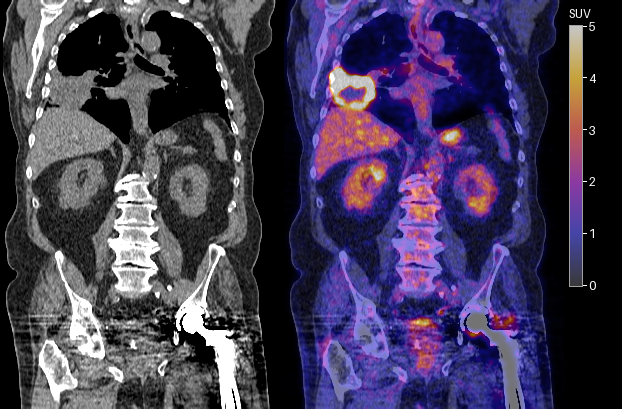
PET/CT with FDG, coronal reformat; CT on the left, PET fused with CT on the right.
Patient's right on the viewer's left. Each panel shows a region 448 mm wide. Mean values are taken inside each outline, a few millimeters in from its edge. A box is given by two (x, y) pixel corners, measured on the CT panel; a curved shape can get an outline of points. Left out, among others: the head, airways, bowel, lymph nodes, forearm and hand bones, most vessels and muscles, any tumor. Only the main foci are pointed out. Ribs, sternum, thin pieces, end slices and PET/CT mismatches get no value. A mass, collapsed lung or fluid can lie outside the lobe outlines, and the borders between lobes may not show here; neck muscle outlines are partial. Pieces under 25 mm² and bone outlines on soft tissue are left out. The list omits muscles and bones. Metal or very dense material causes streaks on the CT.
The plane lies in the middle of the trunk.
Left adrenal at (164, 150)-(169, 160). Right adrenal at (107, 146)-(116, 157). Bladder, outline (128, 325) (140, 328) (141, 333) (144, 336) (149, 336) (151, 339) (139, 337) (138, 335) (131, 335) (131, 332) (135, 332) (136, 330) (128, 329), SUV up to 2.9 here. The left kidney is at (169, 163)-(207, 217), mean SUV 2.4. Right kidney (57, 158)-(102, 209): mean SUV 3.0. Liver (30, 109)-(115, 179): mean SUV 2.7. Lower lobe of the left lung (149, 71)-(229, 132): mean SUV 0.5. The lower lobe of the right lung is at (83, 88)-(129, 142) and outline (115, 62) (116, 63) (114, 65) (111, 65) (107, 70) (105, 70) (100, 65) (97, 68) (86, 68) (80, 74) (70, 74) (69, 72) (67, 74) (66, 72) (63, 72) (64, 69) (74, 68) (75, 66) (88, 66) (89, 64) (114, 64) and (98, 66)-(122, 85), mean SUV 0.8. The upper lobe of the left lung is at (147, 11)-(215, 72), mean SUV 0.5. Upper lobe of the right lung, (57, 13)-(125, 70), mean SUV 0.5. The pancreas is at (182, 148)-(195, 153). Stomach with its contents (154, 129)-(176, 145): mean SUV 4.3; in or next to it: peak above the display maximum of SUV 5. Left atrium: (122, 79)-(144, 98). Aorta, (142, 156)-(158, 179) and (141, 32)-(159, 50), mean SUV 2.1. The left iliac artery is at (166, 285)-(175, 297). Left iliac vein, (152, 280)-(174, 305), mean SUV 1.5. The right iliac vein is at (108, 287)-(115, 297). Portal or splenic vein: (176, 146)-(181, 149). Pulmonary artery (152, 54)-(167, 67): mean SUV 2.3.
Increased uptake in or close to the bladder lies at (132, 321)-(135, 324) and (138, 321)-(141, 324); brightest of these: SUV up to 4.6 here. On PET there is increased uptake at (187, 203)-(190, 205), in or next to the left kidney (SUV up to 4.3 here). On PET there is increased uptake at (86, 167)-(98, 179), in or next to the right kidney (peak above the display maximum of SUV 5).
Increased uptake in the chest, right of the midline, next to the lower lobe of the right lung and the liver covers (45, 68)-(91, 110) (peak above the display maximum of SUV 5).